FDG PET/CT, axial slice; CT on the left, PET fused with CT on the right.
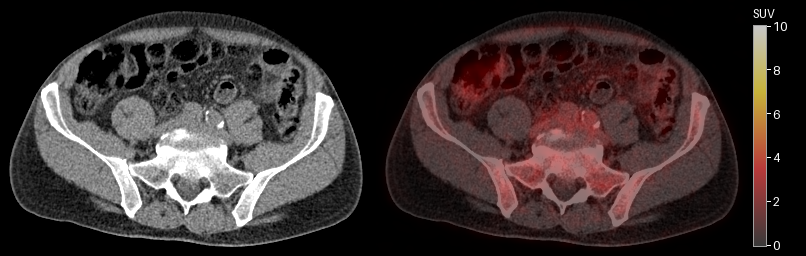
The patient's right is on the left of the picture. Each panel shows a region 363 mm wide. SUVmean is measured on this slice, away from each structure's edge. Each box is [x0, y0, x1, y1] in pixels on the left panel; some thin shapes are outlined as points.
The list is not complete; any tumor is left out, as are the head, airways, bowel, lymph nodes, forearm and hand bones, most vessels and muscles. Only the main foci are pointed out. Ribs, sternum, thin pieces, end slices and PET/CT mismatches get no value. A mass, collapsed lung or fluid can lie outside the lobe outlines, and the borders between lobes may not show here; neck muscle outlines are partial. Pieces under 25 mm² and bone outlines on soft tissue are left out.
Pelvis.
The left iliac artery is at [206, 110, 225, 127]. Right common iliac artery, [183, 102, 202, 118], SUVmean about 1.7. Left iliac vein outline 186,117 225,131 231,141 227,143 217,136 184,127 181,124: SUVmean about 2.0. Right common iliac vein: [152, 116, 185, 136]. The left deep back muscles are at [190, 204, 229, 232], SUVmean about 0.7. Right deep back muscles [141, 197, 179, 226]: SUVmean about 0.6. Left gluteus maximus: [264, 214, 283, 223]. The right gluteus maximus is at [90, 201, 117, 212]. The left gluteus medius is at outline 335,120 342,130 343,152 333,178 302,198 260,212 258,204 273,179 313,156 323,146, SUVmean about 0.5. The right gluteus medius is at [35, 120, 119, 200], SUVmean about 0.6. The left iliacus is at outline 307,102 313,104 313,129 305,146 293,155 265,166 252,166 249,156 253,150 269,142 285,142 297,132, SUVmean about 0.6. The left psoas is at [224, 102, 262, 143], SUVmean about 0.7. The right iliopsoas is at [64, 99, 152, 155], SUVmean about 0.6. Left ilium, outline 317,91 333,100 322,141 311,152 270,176 252,207 251,218 237,226 232,211 255,176 291,159 309,141 314,129, SUVmean about 1.6. The right ilium is at outline 50,82 57,82 60,112 66,126 107,156 125,159 126,169 142,202 134,215 127,215 121,206 120,185 109,165 50,123 41,98 41,91, SUVmean about 1.6. Sacrum, [129, 145, 252, 213], SUVmean about 1.9.